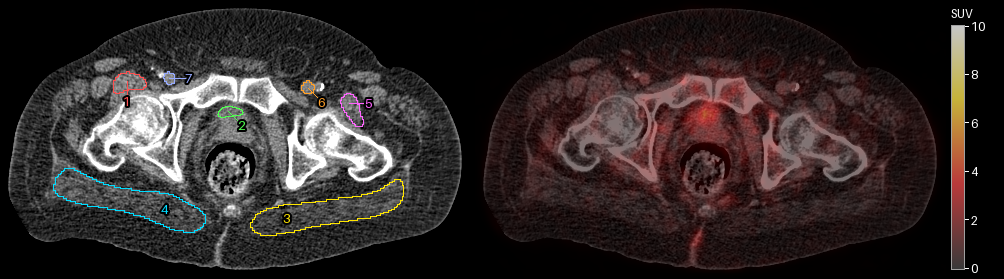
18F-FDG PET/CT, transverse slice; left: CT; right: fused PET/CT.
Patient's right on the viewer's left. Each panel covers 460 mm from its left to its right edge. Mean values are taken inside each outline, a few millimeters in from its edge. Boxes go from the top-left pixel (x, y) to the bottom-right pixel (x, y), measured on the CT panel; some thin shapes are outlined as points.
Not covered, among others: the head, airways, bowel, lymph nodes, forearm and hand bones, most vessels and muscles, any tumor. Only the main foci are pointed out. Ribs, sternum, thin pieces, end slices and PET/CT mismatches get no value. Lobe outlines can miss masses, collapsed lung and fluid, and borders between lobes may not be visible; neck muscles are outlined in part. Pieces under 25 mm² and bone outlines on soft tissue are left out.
The slice passes through the pelvis.
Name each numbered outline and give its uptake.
1: right iliopsoas, SUVmean about 0.8
2: urinary bladder
3: left gluteus maximus, SUVmean about 0.4
4: right gluteus maximus, SUVmean about 0.5
5: left iliopsoas, SUVmean about 0.7
6: left femoral vein
7: right femoral vein
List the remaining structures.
Left femoral artery: (315, 82) to (323, 92)
Right femoral artery: (157, 70) to (163, 76)
Right gluteus medius: (70, 140) to (77, 152)
Left acetabulum and ischium: (286, 116) to (325, 189); SUVmean about 1.0
Left pubic bone: (240, 77) to (283, 113); SUVmean about 1.6
Right hip bone: outline (212, 74) (233, 77) (236, 98) (220, 99) (205, 107) (192, 104) (183, 111) (176, 156) (182, 180) (174, 181) (157, 164) (144, 159) (133, 148) (163, 134) (163, 137) (168, 136) (172, 130) (174, 119) (169, 107) (158, 101) (161, 94) (183, 93) (199, 87); SUVmean about 1.2
Coccyx or lowest sacrum: (226, 205) to (234, 213)
Left femur: (305, 111) to (391, 181); SUVmean about 0.5
Right femur: (83, 94) to (167, 170); SUVmean about 0.5